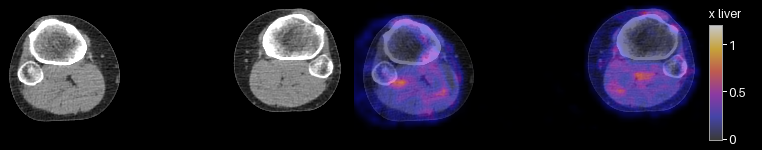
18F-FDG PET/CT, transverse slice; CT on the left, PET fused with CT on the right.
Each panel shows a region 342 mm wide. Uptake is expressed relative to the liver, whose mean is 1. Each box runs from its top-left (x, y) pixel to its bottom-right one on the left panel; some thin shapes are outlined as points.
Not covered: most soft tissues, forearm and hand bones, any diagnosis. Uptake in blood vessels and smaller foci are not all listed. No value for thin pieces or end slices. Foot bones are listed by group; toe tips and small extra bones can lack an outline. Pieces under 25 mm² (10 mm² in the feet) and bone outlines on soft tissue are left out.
Level of the knees.
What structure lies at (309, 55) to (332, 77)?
Left fibula, mean uptake 0.2 times the liver's.
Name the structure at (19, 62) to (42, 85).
Right fibula, mean uptake 0.3 times the liver's.
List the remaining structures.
Left tibia: (262, 14) to (324, 60); mean uptake 0.1 times the liver's
Right tibia: (29, 19) to (86, 65); mean uptake 0.2 times the liver's